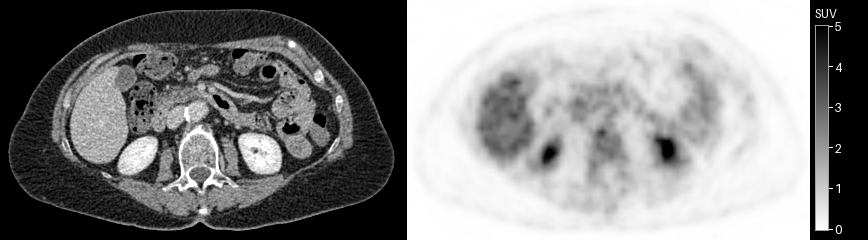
PET/CT with FDG, axial view; left: CT; right: PET, darker meaning more uptake.
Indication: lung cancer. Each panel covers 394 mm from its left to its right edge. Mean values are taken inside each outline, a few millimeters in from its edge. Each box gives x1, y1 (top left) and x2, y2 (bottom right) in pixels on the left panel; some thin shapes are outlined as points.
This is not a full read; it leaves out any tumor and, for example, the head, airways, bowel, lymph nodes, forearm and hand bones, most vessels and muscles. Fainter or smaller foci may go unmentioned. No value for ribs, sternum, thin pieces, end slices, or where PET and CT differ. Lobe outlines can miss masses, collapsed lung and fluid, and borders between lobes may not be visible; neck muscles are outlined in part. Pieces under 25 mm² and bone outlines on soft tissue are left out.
Abdomen.
On this slice:
Gallbladder: x1=115 y1=65 x2=136 y2=90; SUVmean about 1.6, below the liver
Left kidney: x1=239 y1=133 x2=281 y2=173; SUVmean about 3.2, similar to the liver
Right kidney: x1=119 y1=136 x2=156 y2=173; SUVmean about 3.1, similar to the liver
Liver: x1=69 y1=67 x2=127 y2=163; SUVmean about 2.8
Pancreas: x1=160 y1=87 x2=198 y2=106; SUVmean about 1.9, below the liver
Aorta: x1=185 y1=100 x2=208 y2=121; SUVmean about 1.7, below the liver
Inferior vena cava: x1=166 y1=105 x2=184 y2=129; SUVmean about 2.1, below the liver
Left deep back muscles: x1=209 y1=185 x2=264 y2=210; SUVmean about 0.7
Right deep back muscles: x1=139 y1=190 x2=198 y2=213; SUVmean about 1.0
Left psoas: x1=222 y1=137 x2=238 y2=173; SUVmean about 0.8
Right psoas: x1=159 y1=147 x2=171 y2=178; SUVmean about 0.6
Vertebra: x1=163 y1=125 x2=236 y2=190; SUVmean about 2.3
Right rib: x1=62 y1=139 x2=70 y2=150
Left ribs: x1=336 y1=96 x2=342 y2=107 and x1=329 y1=137 x2=339 y2=150
On PET there is increased uptake at x1=251 y1=139 x2=266 y2=159, in or next to the left kidney (peak over SUV 5, where the scale ends). On PET there is increased uptake at x1=136 y1=147 x2=148 y2=161, in or next to the right kidney (peak over SUV 5, where the scale ends).